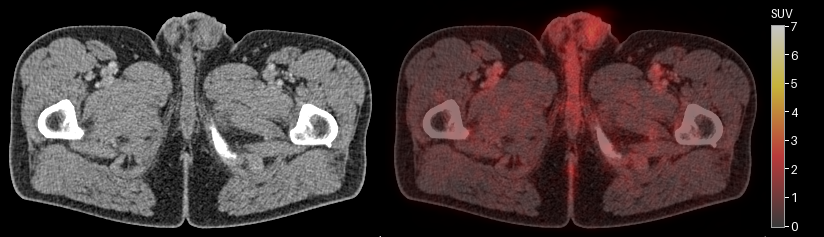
[18F]FDG PET/CT, axial view; left: CT; right: fused PET/CT.
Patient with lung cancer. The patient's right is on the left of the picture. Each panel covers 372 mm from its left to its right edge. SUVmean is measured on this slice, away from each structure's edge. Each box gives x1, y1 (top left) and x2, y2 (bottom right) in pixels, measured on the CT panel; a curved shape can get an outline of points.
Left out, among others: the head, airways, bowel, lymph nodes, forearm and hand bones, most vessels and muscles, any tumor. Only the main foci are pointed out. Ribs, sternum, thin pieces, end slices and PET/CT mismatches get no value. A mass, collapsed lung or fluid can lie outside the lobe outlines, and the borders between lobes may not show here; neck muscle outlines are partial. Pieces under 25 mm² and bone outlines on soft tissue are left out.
Pelvic level.
| Structure | Location | Uptake |
|---|---|---|
| left gluteus maximus | x1=222 y1=153 x2=340 y2=212 | SUVmean about 0.6 |
| right gluteus maximus | x1=36 y1=149 x2=152 y2=211 | SUVmean about 0.6 |
| left inferior pubic (ischiopubic) ramus and ischium | outline 211,124 227,145 227,149 235,157 224,158 217,152 211,135 | - |
| left femur | x1=290 y1=104 x2=337 y2=145 | SUVmean about 0.7 |
| right femur | x1=38 y1=99 x2=83 y2=139 | SUVmean about 0.7 |